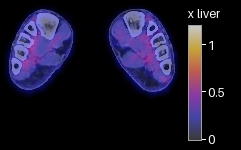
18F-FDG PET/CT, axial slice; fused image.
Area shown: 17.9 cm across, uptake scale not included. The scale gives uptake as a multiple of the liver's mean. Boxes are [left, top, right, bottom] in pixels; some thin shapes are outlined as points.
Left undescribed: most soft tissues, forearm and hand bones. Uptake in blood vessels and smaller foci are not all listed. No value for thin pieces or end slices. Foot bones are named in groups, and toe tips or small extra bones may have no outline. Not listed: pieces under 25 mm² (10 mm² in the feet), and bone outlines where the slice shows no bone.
Ankle or foot level.
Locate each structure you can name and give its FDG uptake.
Outlined structures:
Left metatarsal bones: outline 130,10 143,13 163,33 171,58 169,74 162,72 147,32 142,29 135,37 130,35 124,22 124,13; mean uptake 0.1 times the liver's
Right metatarsal bones: [12, 12, 58, 74]; mean uptake 0.2 times the liver's